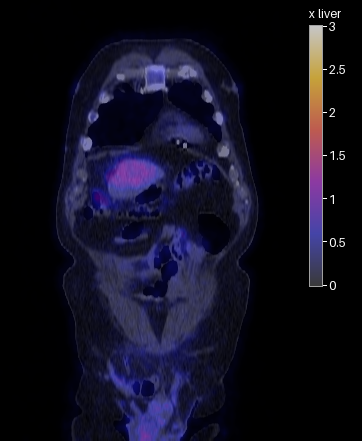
18F-FDG PET/CT, coronal view; fused image.
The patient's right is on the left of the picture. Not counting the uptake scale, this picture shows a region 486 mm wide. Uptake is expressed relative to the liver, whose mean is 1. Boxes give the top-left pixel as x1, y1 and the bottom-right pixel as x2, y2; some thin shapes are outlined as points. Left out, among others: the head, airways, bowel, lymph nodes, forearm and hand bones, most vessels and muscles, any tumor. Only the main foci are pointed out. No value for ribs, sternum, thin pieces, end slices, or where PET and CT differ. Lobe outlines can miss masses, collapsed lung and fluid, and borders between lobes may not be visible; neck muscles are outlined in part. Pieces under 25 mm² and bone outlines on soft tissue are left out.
The plane lies in the front part of the trunk.
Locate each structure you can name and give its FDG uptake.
On this slice:
- Liver: x1=108 y1=160 x2=164 y2=199; mean uptake on this slice 0.8 times the whole liver's mean
- Right middle lobe: x1=89 y1=100 x2=161 y2=143; mean uptake 0.1 times the liver's
- Left upper lobe: outline 182,81 189,81 194,88 196,84 200,84 200,99 213,106 211,118 216,125 219,125 219,140 215,137 214,131 210,130 209,125 205,124 198,115 193,115 188,108 182,108 181,105 178,105 168,96 174,84 181,84; mean uptake 0.1 times the liver's
- Right upper lobe: outline 125,84 130,91 133,91 134,94 141,94 142,97 153,97 157,91 160,91 161,99 151,99 150,102 145,102 144,105 134,105 133,108 132,105 104,105 104,103 110,103 114,99 116,91 119,94 125,94
- Stomach: x1=133 y1=181 x2=164 y2=205; mean uptake 0.2 times the liver's
- Right ventricle: x1=168 y1=122 x2=200 y2=143
- Sternum: x1=144 y1=66 x2=165 y2=90
- Right ribs: x1=100 y1=94 x2=108 y2=102 and x1=89 y1=113 x2=96 y2=121 and x1=81 y1=138 x2=91 y2=149
- Left ribs: x1=190 y1=69 x2=195 y2=74 and x1=204 y1=91 x2=211 y2=102 and x1=218 y1=113 x2=222 y2=124